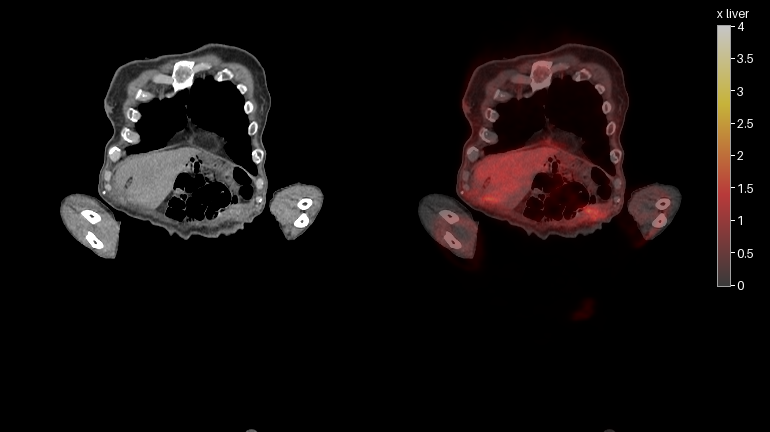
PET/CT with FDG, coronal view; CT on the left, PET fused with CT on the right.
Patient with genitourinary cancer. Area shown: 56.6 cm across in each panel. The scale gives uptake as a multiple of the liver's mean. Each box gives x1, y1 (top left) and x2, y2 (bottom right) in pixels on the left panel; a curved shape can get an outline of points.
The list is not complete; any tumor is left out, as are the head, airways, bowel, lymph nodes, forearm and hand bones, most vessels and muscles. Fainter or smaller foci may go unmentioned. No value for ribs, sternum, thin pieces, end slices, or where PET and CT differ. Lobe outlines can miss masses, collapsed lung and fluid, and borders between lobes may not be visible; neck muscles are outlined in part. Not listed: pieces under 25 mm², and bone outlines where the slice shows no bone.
The plane lies in the front part of the trunk.
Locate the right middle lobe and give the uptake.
At x1=127 y1=117 x2=185 y2=154; mean uptake 0.1 times the liver's.
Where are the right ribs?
At x1=136 y1=89 x2=140 y2=97 and x1=127 y1=108 x2=138 y2=121 and x1=121 y1=127 x2=128 y2=140 and x1=109 y1=146 x2=114 y2=151.
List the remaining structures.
Left upper lobe: x1=188 y1=79 x2=255 y2=175; mean uptake 0.1 times the liver's
Left ribs: x1=218 y1=69 x2=232 y2=80 and x1=238 y1=83 x2=246 y2=93 and x1=245 y1=101 x2=252 y2=112 and x1=249 y1=122 x2=256 y2=134 and x1=253 y1=149 x2=262 y2=162
Right upper lobe: x1=140 y1=92 x2=186 y2=118
Sternum: x1=172 y1=60 x2=193 y2=90
Liver: x1=115 y1=149 x2=198 y2=208; mean uptake on this slice 1.0 times the whole liver's mean